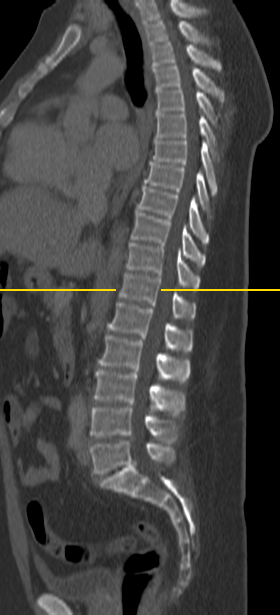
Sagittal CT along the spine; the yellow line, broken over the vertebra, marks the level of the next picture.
The line runs through the body of T12.
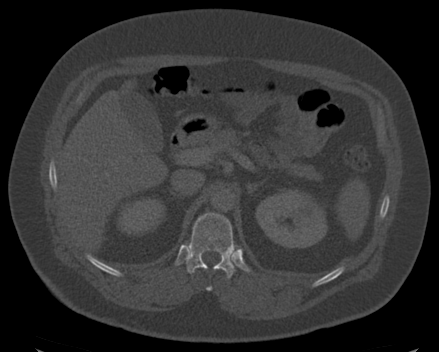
CT, axial slice, bone window.
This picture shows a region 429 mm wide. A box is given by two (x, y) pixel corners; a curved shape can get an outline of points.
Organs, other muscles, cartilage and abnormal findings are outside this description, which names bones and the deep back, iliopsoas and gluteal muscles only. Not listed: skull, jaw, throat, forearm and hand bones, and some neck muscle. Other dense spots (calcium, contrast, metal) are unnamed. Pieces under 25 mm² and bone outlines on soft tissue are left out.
Anatomy:
- T12 vertebra: (186, 212)-(235, 277)
- Left 10th rib: (380, 195)-(388, 217)
- Left 11th rib: (314, 267)-(344, 284)
- Left 12th rib: (232, 248)-(250, 271)
- Right 10th rib: (49, 159)-(56, 186)
- Right 11th rib: (85, 253)-(119, 275)
- Right 12th rib: (176, 245)-(186, 263)
- Left deep back muscles: (215, 276)-(294, 315)
- Right deep back muscles: (114, 270)-(204, 306)